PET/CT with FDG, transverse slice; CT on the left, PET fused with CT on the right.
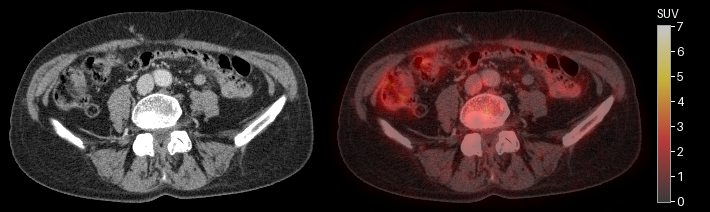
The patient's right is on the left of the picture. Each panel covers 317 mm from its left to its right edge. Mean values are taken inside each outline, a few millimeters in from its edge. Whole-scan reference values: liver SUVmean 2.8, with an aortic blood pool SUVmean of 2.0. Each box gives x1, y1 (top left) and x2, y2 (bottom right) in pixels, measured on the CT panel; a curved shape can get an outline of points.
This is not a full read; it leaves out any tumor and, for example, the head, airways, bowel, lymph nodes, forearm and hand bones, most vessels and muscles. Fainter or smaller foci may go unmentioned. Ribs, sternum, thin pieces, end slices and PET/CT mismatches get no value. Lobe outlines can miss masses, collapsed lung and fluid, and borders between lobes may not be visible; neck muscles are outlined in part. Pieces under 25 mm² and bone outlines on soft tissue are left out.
Lower abdomen, at the iliac crests.
[{"structure": "aorta", "location": "x1=156 y1=69 x2=172 y2=85"}, {"structure": "inferior vena cava", "location": "x1=137 y1=74 x2=153 y2=93", "uptake": "SUVmean 1.6, below the liver"}, {"structure": "left deep back muscles", "location": "x1=173 y1=145 x2=230 y2=187", "uptake": "SUVmean 0.6"}, {"structure": "right deep back muscles", "location": "x1=93 y1=151 x2=159 y2=190", "uptake": "SUVmean 0.7"}, {"structure": "left psoas", "location": "x1=191 y1=91 x2=216 y2=116", "uptake": "SUVmean 0.7"}, {"structure": "right psoas", "location": "x1=110 y1=88 x2=130 y2=128", "uptake": "SUVmean 0.8"}, {"structure": "left ilium", "location": "outline 282,95 284,102 275,118 246,144 236,145 237,135 259,119", "uptake": "SUVmean 1.1"}, {"structure": "right ilium", "location": "x1=53 y1=120 x2=82 y2=147"}, {"structure": "vertebrae (parts of two levels)", "location": "x1=133 y1=94 x2=181 y2=127 and x1=171 y1=131 x2=190 y2=148 and x1=133 y1=134 x2=152 y2=153 and x1=139 y1=139 x2=153 y2=154 and x1=168 y1=139 x2=185 y2=154", "uptake": "SUVmean 2.1"}]